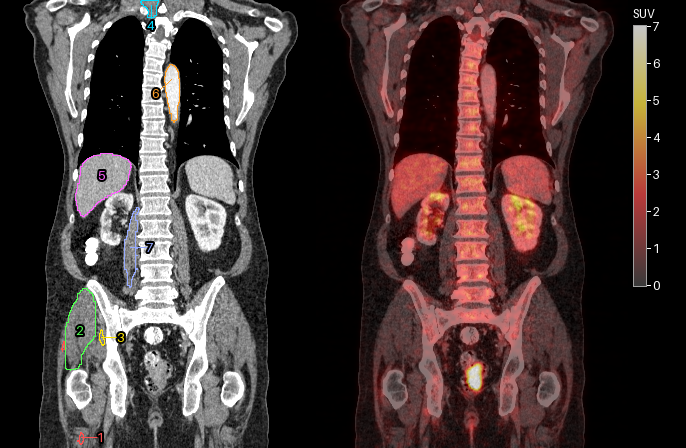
18F-FDG PET/CT, coronal reformat; CT on the left, PET fused with CT on the right.
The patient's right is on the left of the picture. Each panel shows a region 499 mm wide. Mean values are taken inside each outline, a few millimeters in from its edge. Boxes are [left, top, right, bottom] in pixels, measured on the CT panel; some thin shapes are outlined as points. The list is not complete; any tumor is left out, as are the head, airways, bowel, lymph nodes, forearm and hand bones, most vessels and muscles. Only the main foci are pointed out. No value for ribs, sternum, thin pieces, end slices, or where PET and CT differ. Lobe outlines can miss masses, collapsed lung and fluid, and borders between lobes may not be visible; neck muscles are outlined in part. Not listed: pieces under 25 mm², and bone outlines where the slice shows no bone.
The plane lies in the back part of the trunk.
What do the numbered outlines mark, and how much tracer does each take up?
1: right gluteus maximus
2: right gluteus medius, SUVmean 0.5
3: right gluteus minimus
4: right deep back muscles, SUVmean 0.9
5: liver, SUVmean 2.4
6: aorta, SUVmean 1.6
7: right psoas, SUVmean 0.6
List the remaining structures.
Left kidney: [185, 194, 225, 250]; SUVmean 3.0
Right kidney: [99, 192, 132, 246]; SUVmean 2.8
Left lower lobe: [176, 71, 236, 167] and [174, 177, 174, 188]; SUVmean 0.6
Right lower lobe: [77, 74, 140, 164]; SUVmean 0.5
Left upper lobe: [171, 18, 221, 86]; SUVmean 0.3
Right upper lobe: [91, 16, 143, 90]; SUVmean 0.3
Spleen: [185, 155, 234, 204]; SUVmean 2.0
Left deep back muscles: [166, 0, 184, 15]; SUVmean 0.8
Left gluteus maximus: [222, 429, 234, 447] and [249, 352, 252, 364]
Left gluteus medius: [212, 287, 251, 369]; SUVmean 0.5
Left gluteus minimus: [211, 352, 215, 358]
Left psoas: [171, 203, 187, 282]; SUVmean 0.7
Left iliacus: [194, 288, 204, 302]
Left ilium and ischium: outline 218,275 222,277 223,283 215,293 205,322 204,353 206,368 199,377 201,391 199,392 198,405 195,411 185,415 183,414 183,401 185,400 183,384 185,383 186,370 195,349 194,342 188,336 192,327 192,314 196,305 200,304 214,278; SUVmean 1.2
Right ilium and ischium: outline 90,279 99,284 112,305 117,305 123,338 116,344 115,349 126,377 126,393 123,399 123,409 125,411 121,416 113,413 112,405 110,404 112,401 110,378 103,368 108,353 107,325 94,293 87,286 87,282; SUVmean 1.2
Sacrum: [119, 307, 192, 334]; SUVmean 2.0
Left clavicle: [249, 9, 256, 15]
Right clavicle: [70, 0, 84, 3]
Left femur: [221, 371, 243, 406]; SUVmean 0.4
Right femur: [66, 370, 90, 408]; SUVmean 0.3
Left scapula: outline 236,34 239,34 247,41 254,40 257,42 249,58 247,73 247,84 252,92 252,102 238,124 236,124 236,118 243,105 243,88 249,54 247,47 236,38 and [264, 16, 282, 31]; SUVmean 0.8
Right scapula: outline 86,13 89,21 85,27 75,34 72,41 70,95 76,110 76,115 73,116 65,96 66,74 70,54 68,26 71,21 78,23 and [47, 0, 65, 10]; SUVmean 0.8
Vertebrae (parts of 17 levels): [158, 3, 165, 12] and [141, 6, 146, 13] and [173, 10, 182, 19] and [149, 16, 171, 27] and [150, 25, 156, 32] and [165, 26, 170, 35] and [161, 39, 166, 42] and [146, 42, 166, 58] and [143, 57, 163, 72] and [142, 72, 161, 86] and [142, 88, 161, 101] and [142, 104, 163, 118] and [141, 120, 166, 135] and [140, 136, 164, 152] and [140, 155, 167, 170] and [140, 175, 168, 192] and [140, 196, 170, 214] and [138, 220, 171, 237] and [139, 242, 170, 259] and [141, 263, 171, 281] and [135, 286, 177, 304]; SUVmean 2.7
Right ribs: [103, 22, 111, 30] and [141, 22, 147, 28] and [146, 36, 148, 43] and [92, 40, 97, 47] and [88, 54, 93, 62] and [84, 69, 89, 78] and [84, 87, 88, 98] and [82, 109, 85, 119] and [79, 133, 81, 144] and [73, 168, 76, 179] and [70, 213, 73, 221]
Left ribs: outline 184,11 192,11 193,13 201,14 202,16 205,16 210,23 198,17 183,16 and [171, 28, 176, 33] and [218, 36, 223, 43] and [167, 41, 170, 47] and [222, 48, 227, 56] and [223, 63, 228, 73] and [223, 79, 229, 88] and [223, 95, 228, 107] and [224, 115, 229, 127] and [230, 142, 234, 154] and [238, 180, 242, 190] and [235, 216, 239, 224]
On PET there is increased uptake at [195, 195, 204, 209], [202, 221, 208, 229] and [209, 198, 216, 205], in or next to the left kidney (brightest of these: peak SUV 5.2 in this picture). On PET there is increased uptake at [115, 193, 125, 199], in or next to the right kidney (peak SUV 4.9 in this picture).
There is also increased uptake at [151, 364, 164, 389] (peak above SUV 7, the top of the scale), outside the named organs.